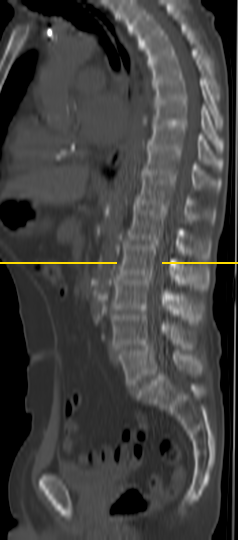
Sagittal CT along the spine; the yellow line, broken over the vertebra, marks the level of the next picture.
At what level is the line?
The line crosses the L2 vertebral body.
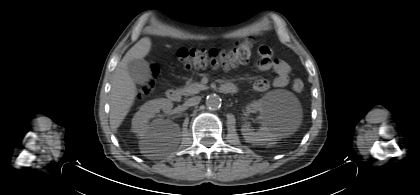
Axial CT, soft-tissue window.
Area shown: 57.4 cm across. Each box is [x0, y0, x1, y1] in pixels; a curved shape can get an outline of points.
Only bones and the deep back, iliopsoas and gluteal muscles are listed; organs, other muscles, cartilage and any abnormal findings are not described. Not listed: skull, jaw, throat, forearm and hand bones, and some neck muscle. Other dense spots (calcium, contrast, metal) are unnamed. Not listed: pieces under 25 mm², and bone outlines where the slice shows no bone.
Labeled structures:
- L2 vertebra: outline 202,114 212,114 217,117 221,125 220,138 223,143 241,152 212,150 208,157 205,151 194,155 188,152 177,154 193,144 193,122
- Left 8th rib: [307, 63, 314, 75]
- Left 9th rib: [313, 89, 316, 96]
- Left 10th rib: [312, 110, 316, 118]
- Left 11th rib: [301, 135, 308, 144]
- Left 12th rib: [274, 155, 282, 159]
- Right 8th rib: [109, 59, 115, 70]
- Right 9th rib: [105, 84, 109, 92]
- Right 10th rib: [105, 104, 108, 112]
- Right 11th rib: [111, 136, 117, 145]
- Right 12th rib: [133, 157, 141, 161]
- Left humerus: [379, 133, 386, 137]
- Left deep back muscles: [214, 153, 264, 180]
- Right deep back muscles: [156, 157, 205, 179]
- Left psoas: [226, 116, 237, 143]
- Right psoas: [182, 123, 190, 145]